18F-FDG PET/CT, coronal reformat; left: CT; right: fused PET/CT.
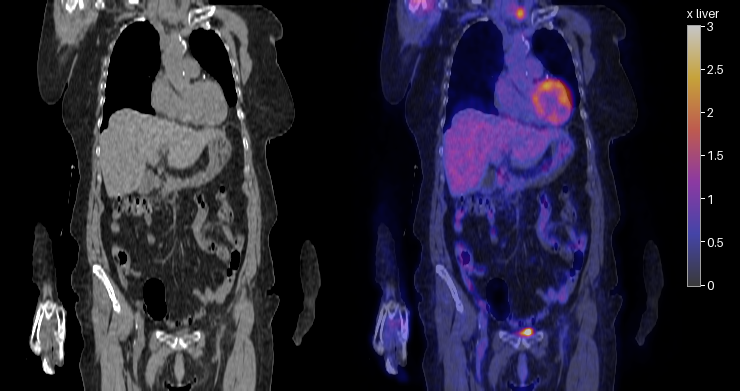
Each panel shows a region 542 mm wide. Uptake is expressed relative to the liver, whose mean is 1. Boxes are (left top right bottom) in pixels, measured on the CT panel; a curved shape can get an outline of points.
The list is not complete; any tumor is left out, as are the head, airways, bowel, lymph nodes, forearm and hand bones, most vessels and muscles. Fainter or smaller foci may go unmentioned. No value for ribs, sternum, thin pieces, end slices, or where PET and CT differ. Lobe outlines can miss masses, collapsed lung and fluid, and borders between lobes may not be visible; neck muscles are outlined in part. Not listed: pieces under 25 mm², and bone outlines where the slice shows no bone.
The plane lies in the front part of the trunk.
Urinary bladder at (174 328 188 337). Gallbladder (138 169 153 193): mean uptake 0.3 times the liver's. Liver (100 109 221 196): mean uptake on this slice 1.0 times the whole liver's mean. Right lower lobe outline 111,91 129,91 130,94 137,94 138,97 143,97 144,100 147,100 153,112 138,112 137,108 123,105 122,108 115,108 114,112 107,116 106,127 100,130 106,94 110,94: mean uptake 0.4 times the liver's. Right middle lobe, (106 66 156 102), mean uptake 0.3 times the liver's. The left upper lobe is at (190 31 236 105), mean uptake 0.3 times the liver's. The right upper lobe is at (110 22 159 71), mean uptake 0.2 times the liver's. Pancreas, (161 175 189 196), mean uptake 0.7 times the liver's. The stomach is at (187 138 230 187), mean uptake 0.7 times the liver's. Left thyroid lobe: (176 9 178 18). Right thyroid lobe at (168 6 175 21). Myocardium outline 206,78 219,84 227,103 225,121 217,124 216,127 208,127 207,124 200,124 199,121 194,121 187,112 185,105 184,97 191,97 197,112 206,122 218,122 222,118 223,103 211,83 205,83 204,87 193,93 191,87 193,81 205,81: mean uptake 1.2 times the liver's. Right atrium (150 75 178 115): mean uptake 0.7 times the liver's. Left ventricle, (185 84 222 121), mean uptake 1.1 times the liver's. Right ventricle, (170 97 193 124), mean uptake 0.6 times the liver's. Aorta, (163 41 189 93), mean uptake 0.7 times the liver's. The left femoral artery is at (221 328 222 334). Right external iliac or femoral artery at (135 313 139 327). The right femoral artery is at (133 341 135 346). Right femoral vein at (137 319 143 346). Portal and splenic vein at (162 147 167 152). The pulmonary artery is at (182 59 199 77), mean uptake 0.8 times the liver's. The right gluteus minimus is at (98 282 107 309). Left iliopsoas: (234 297 246 318). The right iliopsoas is at (114 291 134 340), mean uptake 0.4 times the liver's. Left pubic bone at (179 332 200 346). Right ilium, outline 93,266 100,266 106,275 107,281 112,288 112,293 118,303 118,312 113,309 113,300 109,296 101,278 97,277 93,271, mean uptake 0.4 times the liver's. Right pubic bone at (157 332 176 349). Left clavicle: (188 6 214 24). The right clavicle is at (129 0 137 2). Right humerus at (64 0 82 12). Right scapula: (96 3 102 8). Right ribs at (136 16 144 21) and (121 25 125 30) and (105 56 109 65) and (104 72 107 77) and (101 81 105 90) and (100 94 104 105) and (98 116 101 127) and (97 147 99 155). Left ribs at (206 19 209 27) and (216 31 220 37) and (225 44 228 49) and (231 56 233 65) and (233 75 238 80) and (236 88 239 96) and (238 109 242 121) and (243 138 247 149).
Focal uptake in the lower neck or upper chest, near the midline, next to the right thyroid lobe, at (173 6 181 18): peak uptake 2.4 times the liver's mean.